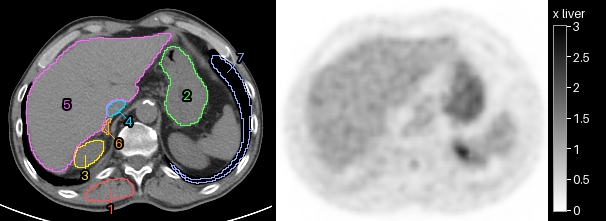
18F-FDG PET/CT, axial view; left: CT; right: PET, darker meaning more uptake.
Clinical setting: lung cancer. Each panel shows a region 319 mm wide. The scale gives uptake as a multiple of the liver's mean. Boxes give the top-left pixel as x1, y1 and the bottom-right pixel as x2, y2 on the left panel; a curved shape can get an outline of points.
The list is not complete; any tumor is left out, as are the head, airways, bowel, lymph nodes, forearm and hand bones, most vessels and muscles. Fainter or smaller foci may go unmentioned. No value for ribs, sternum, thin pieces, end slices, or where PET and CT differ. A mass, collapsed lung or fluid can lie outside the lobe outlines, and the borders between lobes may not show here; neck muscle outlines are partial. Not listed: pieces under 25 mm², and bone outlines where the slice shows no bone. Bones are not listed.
Level of the lung bases and upper abdomen.
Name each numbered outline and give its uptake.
1: right deep back muscles, mean uptake 0.4 times the liver's
2: stomach, mean uptake 1.5 times the liver's
3: right kidney
4: inferior vena cava
5: liver, here 1.0 times the whole liver's mean
6: right adrenal gland
7: left lower lobe, mean uptake 0.2 times the liver's
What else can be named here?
Left kidney: x1=168 y1=133 x2=207 y2=168
Right lower lobe: outline 25,95 23,110 25,144 35,162 45,172 61,182 53,183 45,180 36,172 27,158 22,137 24,127 22,101
Left upper lobe: x1=209 y1=50 x2=217 y2=55
Spleen: x1=196 y1=106 x2=240 y2=159; mean uptake 1.0 times the liver's
Aorta: x1=135 y1=101 x2=157 y2=122; mean uptake 0.9 times the liver's
Left deep back muscles: x1=144 y1=175 x2=193 y2=201; mean uptake 0.5 times the liver's
Increased uptake in or close to the left kidney lies at x1=181 y1=147 x2=191 y2=157; peak uptake 2.5 times the liver's mean.